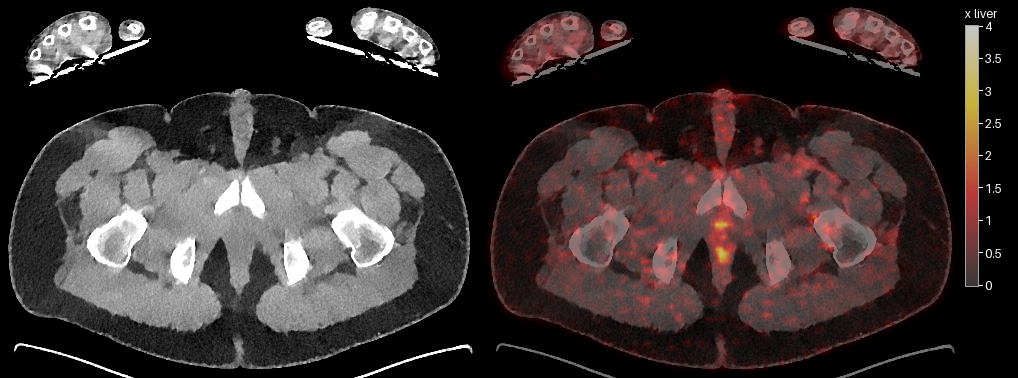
18F-FDG PET/CT, transverse slice; left: CT; right: fused PET/CT.
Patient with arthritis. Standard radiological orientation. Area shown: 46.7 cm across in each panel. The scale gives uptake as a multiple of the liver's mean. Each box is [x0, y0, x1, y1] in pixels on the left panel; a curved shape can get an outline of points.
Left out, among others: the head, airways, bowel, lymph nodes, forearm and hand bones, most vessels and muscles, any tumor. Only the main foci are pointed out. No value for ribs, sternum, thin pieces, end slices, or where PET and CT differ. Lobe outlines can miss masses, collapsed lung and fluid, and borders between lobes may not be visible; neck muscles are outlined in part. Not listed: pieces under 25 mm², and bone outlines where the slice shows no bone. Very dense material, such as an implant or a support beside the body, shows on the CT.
Pelvis.
| Structure | Location | Uptake |
|---|---|---|
| left gluteus maximus | [260, 258, 409, 328] | mean uptake 0.3 times the liver's |
| right gluteus maximus | [67, 260, 217, 327] | mean uptake 0.3 times the liver's |
| left iliopsoas | [334, 174, 356, 202] | mean uptake 0.4 times the liver's |
| right iliopsoas | [124, 171, 149, 202] | mean uptake 0.4 times the liver's |
| left ischium | [284, 242, 309, 284] | mean uptake 0.5 times the liver's |
| left pubic body | [241, 177, 264, 216] | mean uptake 0.7 times the liver's |
| right ischium | [170, 239, 195, 282] | mean uptake 0.5 times the liver's |
| right pubic body | [215, 179, 238, 215] | mean uptake 0.4 times the liver's |
| left femur | [331, 208, 393, 267] | mean uptake 0.3 times the liver's |
| right femur | [87, 210, 146, 267] | mean uptake 0.3 times the liver's |
Further areas of uptake in the abdomen or pelvis: [234, 247, 246, 261] and [233, 221, 245, 228]; highest among them: peak uptake 3.2 times the liver's mean.